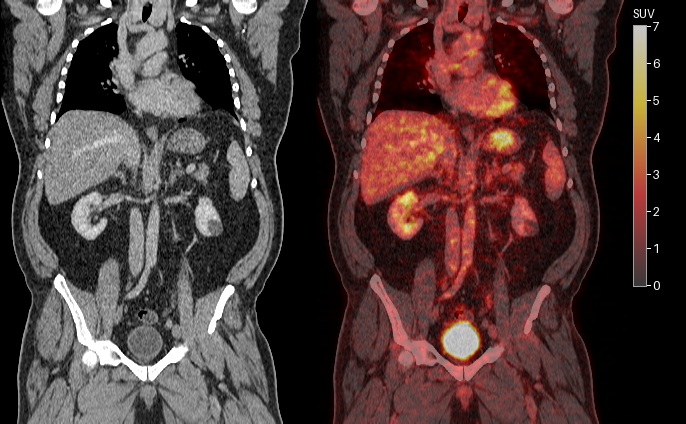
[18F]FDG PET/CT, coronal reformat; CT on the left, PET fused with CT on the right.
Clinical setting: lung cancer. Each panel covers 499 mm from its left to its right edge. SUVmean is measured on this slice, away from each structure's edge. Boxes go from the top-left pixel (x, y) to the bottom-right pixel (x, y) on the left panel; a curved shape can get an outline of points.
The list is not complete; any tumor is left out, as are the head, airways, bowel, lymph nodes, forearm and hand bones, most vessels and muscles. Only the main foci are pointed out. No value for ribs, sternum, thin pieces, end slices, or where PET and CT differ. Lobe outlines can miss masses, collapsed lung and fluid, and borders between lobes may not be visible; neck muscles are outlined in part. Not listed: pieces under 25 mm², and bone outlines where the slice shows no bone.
The plane lies in the middle of the trunk.
[{"structure": "left adrenal gland", "location": "(169, 163) to (182, 185)"}, {"structure": "right adrenal gland", "location": "(115, 171) to (126, 183)"}, {"structure": "urinary bladder", "location": "(127, 326) to (161, 359)", "uptake": "peak above SUV 7, the top of the scale"}, {"structure": "left kidney", "location": "(194, 197) to (222, 235)"}, {"structure": "right kidney", "location": "(70, 191) to (106, 239)", "uptake": "SUVmean 3.3"}, {"structure": "liver", "location": "(44, 111) to (133, 203)", "uptake": "SUVmean 2.7"}, {"structure": "left lower lobe", "location": "(178, 118) to (182, 121)"}, {"structure": "right lower lobe", "location": "(56, 92) to (125, 119)", "uptake": "SUVmean 0.4"}, {"structure": "right middle lobe", "location": "(65, 75) to (121, 100)", "uptake": "SUVmean 0.7"}, {"structure": "left upper lobe", "location": "(175, 23) to (232, 113)", "uptake": "SUVmean 0.8"}, {"structure": "right upper lobe", "location": "(66, 23) to (117, 80)", "uptake": "SUVmean 0.8"}, {"structure": "pancreas", "location": "(194, 165) to (208, 183)", "uptake": "SUVmean 1.9"}, {"structure": "spleen", "location": "(226, 137) to (248, 200)", "uptake": "SUVmean 2.2"}, {"structure": "stomach", "location": "(166, 128) to (204, 155)", "uptake": "SUVmean 4.1; within 1 cm of its outline or inside it: peak SUV 6.9 in this picture"}, {"structure": "left thyroid lobe", "location": "(150, 0) to (165, 23)", "uptake": "SUVmean 1.6"}, {"structure": "right thyroid lobe", "location": "(132, 0) to (141, 22)", "uptake": "SUVmean 1.3"}, {"structure": "myocardium", "location": "(168, 79) to (199, 117)", "uptake": "SUVmean 3.9"}, {"structure": "left atrium", "location": "(131, 79) to (172, 113)", "uptake": "SUVmean 2.2"}, {"structure": "left ventricle", "location": "(169, 90) to (181, 110)"}, {"structure": "aorta", "location": "(145, 193) to (158, 262) and (136, 34) to (167, 59)", "uptake": "SUVmean 2.3"}, {"structure": "left iliac artery", "location": "(166, 319) to (170, 325)"}, {"structure": "right iliac artery", "location": "outline (146, 263) (150, 263) (151, 265) (144, 286) (138, 294) (127, 297) (127, 293) (140, 279)", "uptake": "SUVmean 1.8"}, {"structure": "left external iliac vein", "location": "(171, 325) to (180, 337)", "uptake": "SUVmean 1.6"}, {"structure": "right iliac vein", "location": "(115, 306) to (121, 322)"}, {"structure": "right common iliac vein", "location": "(132, 270) to (137, 277)"}, {"structure": "inferior vena cava", "location": "(129, 208) to (143, 269) and (124, 133) to (139, 170)", "uptake": "SUVmean 2.0"}, {"structure": "portal and splenic vein", "location": "(185, 163) to (195, 173)"}, {"structure": "pulmonary artery", "location": "(139, 53) to (166, 76)", "uptake": "SUVmean 2.0"}, {"structure": "right gluteus medius", "location": "(35, 295) to (59, 348)", "uptake": "SUVmean 0.6"}, {"structure": "left gluteus minimus", "location": "(222, 300) to (234, 324)", "uptake": "SUVmean 0.7"}, {"structure": "right gluteus minimus", "location": "(60, 296) to (72, 344)", "uptake": "SUVmean 0.8"}, {"structure": "left iliopsoas", "location": "(178, 272) to (224, 376)", "uptake": "SUVmean 0.8"}, {"structure": "right iliopsoas", "location": "(68, 259) to (119, 339) and (68, 366) to (82, 391)", "uptake": "SUVmean 0.8"}, {"structure": "left pubic bone", "location": "outline (182, 343) (187, 343) (189, 350) (177, 361) (169, 361) (153, 380) (150, 380) (148, 376) (149, 366) (153, 366) (167, 355) (172, 347) (178, 347)", "uptake": "SUVmean 1.8"}, {"structure": "left ilium", "location": "outline (229, 283) (234, 287) (234, 290) (226, 298) (220, 316) (215, 321) (215, 327) (210, 335) (208, 333) (209, 323) (218, 307) (223, 291)", "uptake": "SUVmean 1.4"}, {"structure": "right ilium, acetabulum and pubic bone", "location": "outline (57, 274) (61, 274) (64, 278) (70, 294) (81, 311) (82, 318) (91, 337) (94, 340) (111, 341) (122, 355) (126, 356) (134, 364) (143, 366) (145, 370) (144, 380) (136, 376) (129, 366) (121, 361) (116, 365) (110, 365) (109, 363) (103, 363) (102, 365) (96, 351) (91, 350) (80, 342) (77, 337) (76, 323) (68, 302) (54, 286) (54, 278)", "uptake": "SUVmean 1.5"}, {"structure": "left clavicle", "location": "(186, 0) to (195, 7)"}, {"structure": "right clavicle", "location": "(101, 0) to (110, 7)"}, {"structure": "right femur", "location": "(82, 349) to (96, 367)"}, {"structure": "left humerus", "location": "(232, 0) to (256, 14)", "uptake": "SUVmean 1.3"}, {"structure": "right humerus", "location": "(37, 0) to (60, 14)", "uptake": "SUVmean 1.4"}, {"structure": "right ribs", "location": "(101, 19) to (111, 25) and (84, 28) to (92, 35) and (72, 39) to (76, 46) and (66, 53) to (71, 61) and (62, 68) to (65, 74) and (59, 81) to (64, 87) and (57, 94) to (61, 102) and (51, 113) to (54, 123) and (46, 139) to (48, 147) and (37, 171) to (40, 177)"}, {"structure": "left ribs", "location": "(181, 17) to (189, 23) and (202, 26) to (208, 31) and (216, 39) to (222, 46) and (224, 54) to (229, 61) and (229, 69) to (234, 76) and (232, 83) to (237, 91) and (235, 98) to (238, 108) and (240, 118) to (245, 128) and (247, 148) to (250, 155) and (251, 180) to (255, 187)"}]
On PET there is increased uptake at (77, 214) to (80, 217), (82, 191) to (100, 207) and (87, 223) to (96, 232), in or next to the right kidney (brightest of these: peak SUV 6.9 in this picture).